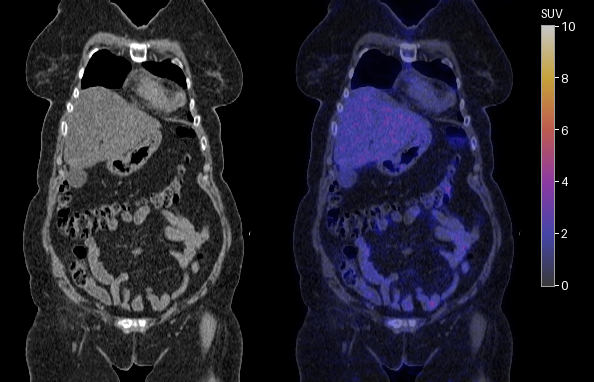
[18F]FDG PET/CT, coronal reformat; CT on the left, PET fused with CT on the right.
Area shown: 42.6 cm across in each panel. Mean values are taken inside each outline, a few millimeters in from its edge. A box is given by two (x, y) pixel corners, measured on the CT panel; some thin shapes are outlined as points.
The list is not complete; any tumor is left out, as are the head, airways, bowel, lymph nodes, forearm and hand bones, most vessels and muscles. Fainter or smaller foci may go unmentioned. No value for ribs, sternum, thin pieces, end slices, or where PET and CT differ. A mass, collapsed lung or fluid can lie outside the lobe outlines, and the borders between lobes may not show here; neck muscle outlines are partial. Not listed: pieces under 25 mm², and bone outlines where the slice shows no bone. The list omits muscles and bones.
The plane lies in the front part of the trunk.
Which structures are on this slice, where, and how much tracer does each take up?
[{"structure": "gallbladder", "location": "(67, 169)-(86, 186)", "uptake": "SUVmean 1.6, below the liver"}, {"structure": "liver", "location": "(64, 86)-(159, 168)", "uptake": "SUVmean 2.1"}, {"structure": "right middle lobe", "location": "(81, 77)-(123, 87)"}, {"structure": "left upper lobe", "location": "(143, 62)-(185, 87) and (188, 114)-(192, 119)", "uptake": "SUVmean 0.4, well below the liver"}, {"structure": "right upper lobe", "location": "(82, 51)-(128, 81)", "uptake": "SUVmean 0.3, well below the liver"}, {"structure": "stomach", "location": "(106, 129)-(160, 175)", "uptake": "SUVmean 1.5, below the liver"}, {"structure": "myocardium", "location": "(172, 92)-(184, 106)"}, {"structure": "right ventricle", "location": "(138, 77)-(173, 111)", "uptake": "SUVmean 1.3, below the liver"}]